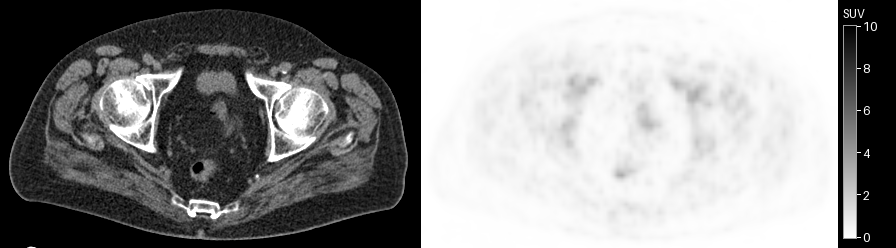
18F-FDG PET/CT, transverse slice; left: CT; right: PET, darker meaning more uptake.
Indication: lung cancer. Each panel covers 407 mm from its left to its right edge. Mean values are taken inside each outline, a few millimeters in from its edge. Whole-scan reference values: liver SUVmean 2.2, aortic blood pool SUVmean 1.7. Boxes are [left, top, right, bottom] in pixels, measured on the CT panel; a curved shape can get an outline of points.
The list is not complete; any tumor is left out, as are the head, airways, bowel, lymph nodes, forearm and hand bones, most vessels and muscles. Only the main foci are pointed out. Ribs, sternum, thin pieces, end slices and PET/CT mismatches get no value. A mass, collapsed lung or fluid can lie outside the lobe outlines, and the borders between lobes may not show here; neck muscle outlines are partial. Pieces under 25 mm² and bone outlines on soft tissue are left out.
The slice passes through the pelvis.
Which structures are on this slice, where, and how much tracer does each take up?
The bladder is at [196, 71, 237, 95] and [226, 116, 241, 132], SUV up to 2.8 here. Left femoral artery: [280, 62, 291, 72]. The right external iliac or femoral artery is at [143, 53, 151, 63]. The left femoral vein is at [269, 65, 279, 75]. The right external iliac or femoral vein is at [152, 59, 161, 69]. The left gluteus maximus is at outline 357,152 365,152 370,158 370,171 359,185 320,192 270,214 254,217 246,212 252,201 281,187 294,176, mean SUV 0.5. Right gluteus maximus outline 60,145 84,153 112,169 147,179 165,193 170,209 157,212 110,189 58,174 49,163 49,153: mean SUV 0.5. Right gluteus medius, [52, 98, 88, 144], mean SUV 0.7. Right gluteus minimus at [81, 104, 93, 132]. Left iliopsoas muscle [294, 69, 324, 84]: mean SUV 0.7. Right iliopsoas muscle [109, 58, 137, 72]: mean SUV 0.8. Left pelvic bone around the acetabulum, outline 246,72 264,80 289,84 281,100 275,101 274,110 284,126 314,137 306,148 278,160 269,160 272,131 266,103 253,93, mean SUV 1.6. Right pelvic bone around the acetabulum, outline 180,68 179,79 160,97 154,115 154,151 143,150 120,139 110,126 136,121 146,102 135,78 143,74 168,74, mean SUV 1.6. Sacrum, outline 175,195 182,200 184,206 190,200 197,200 215,203 221,210 229,204 237,203 237,209 221,212 214,219 205,211 196,211 194,216 189,216 185,208 172,202, mean SUV 0.8. Left femur [275, 87, 328, 138] and [341, 134, 351, 146]: mean SUV 0.9. Right femur, [99, 78, 150, 127] and [85, 136, 94, 143], mean SUV 0.8.